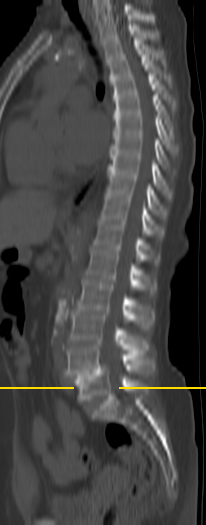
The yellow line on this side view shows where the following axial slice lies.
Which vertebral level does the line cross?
The line crosses the L5 vertebral body.
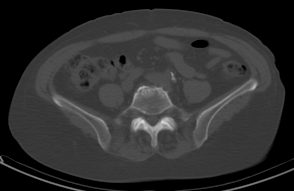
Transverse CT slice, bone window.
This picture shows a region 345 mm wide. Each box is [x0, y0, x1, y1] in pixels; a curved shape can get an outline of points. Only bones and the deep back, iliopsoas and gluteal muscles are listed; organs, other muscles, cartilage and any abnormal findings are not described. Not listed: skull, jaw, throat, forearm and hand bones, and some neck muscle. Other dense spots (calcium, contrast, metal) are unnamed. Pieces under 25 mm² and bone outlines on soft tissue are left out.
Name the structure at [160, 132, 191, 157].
Left deep back muscles.
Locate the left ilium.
Outline 250,79 256,80 255,88 221,108 211,119 206,138 196,146 193,133 199,115.
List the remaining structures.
Left iliacus: [205, 102, 213, 107]
Sacrum: [182, 115, 188, 120]
Right ilium: outline 53,93 104,122 110,136 105,149 100,145 91,125 77,114 58,105 53,100
Right iliacus: [87, 108, 96, 113]
Left gluteus medius: outline 245,94 250,97 248,104 219,128 211,131 210,126 216,115 233,100
Right deep back muscles: [113, 129, 150, 159]
L5 vertebra: [123, 86, 175, 114] and outline 141,120 151,127 164,121 171,128 159,130 156,134 156,143 152,145 152,138 147,131 143,129 135,130
Right psoas: [99, 84, 123, 106]
Left psoas: [182, 80, 208, 101]
Right gluteus medius: outline 61,110 69,111 83,119 91,127 93,136 86,135 64,118